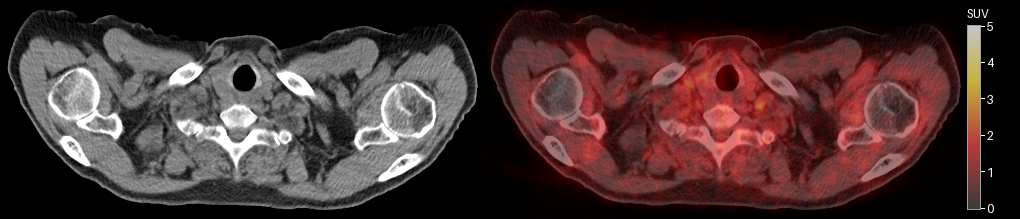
18F-FDG PET/CT, axial slice; left: CT; right: fused PET/CT.
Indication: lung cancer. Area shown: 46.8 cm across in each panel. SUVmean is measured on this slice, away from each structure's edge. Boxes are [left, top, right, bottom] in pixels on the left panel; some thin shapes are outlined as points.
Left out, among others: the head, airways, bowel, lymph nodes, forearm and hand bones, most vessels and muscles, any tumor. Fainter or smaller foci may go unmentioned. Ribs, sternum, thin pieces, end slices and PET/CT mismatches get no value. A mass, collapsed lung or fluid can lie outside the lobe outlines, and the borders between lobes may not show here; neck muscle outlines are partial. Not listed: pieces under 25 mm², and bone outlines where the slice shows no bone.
The slice passes through the thoracic inlet.
Left thyroid lobe: [261, 73, 270, 92]. The right thyroid lobe is at [215, 69, 230, 97]. The left deep back muscles are at [242, 148, 275, 180], SUVmean 1.2. Right deep back muscles, [196, 145, 227, 175], SUVmean 1.1. Left clavicle [278, 71, 315, 99]: SUVmean 0.7. Right clavicle, [167, 63, 200, 86], SUVmean 0.6. The left humerus is at [381, 82, 435, 138], SUVmean 0.5. Right humerus, [48, 68, 99, 121], SUVmean 0.4. Left scapula [354, 123, 398, 149] and [379, 153, 422, 180]: SUVmean 0.8. The right scapula is at [76, 110, 122, 137] and [58, 136, 88, 164], SUVmean 0.9. Vertebrae (parts of two levels) [221, 105, 257, 126] and outline 201,127 223,128 233,144 243,142 253,130 274,131 278,144 251,144 235,164 230,153 214,138 198,140 196,134: SUVmean 1.7. The right rib is at [178, 119, 209, 133]. Left rib at [279, 130, 290, 143].